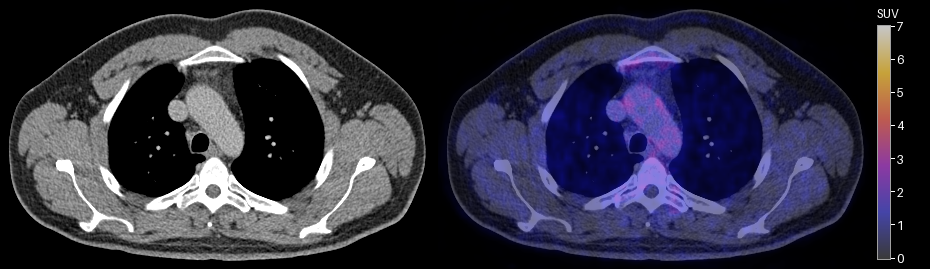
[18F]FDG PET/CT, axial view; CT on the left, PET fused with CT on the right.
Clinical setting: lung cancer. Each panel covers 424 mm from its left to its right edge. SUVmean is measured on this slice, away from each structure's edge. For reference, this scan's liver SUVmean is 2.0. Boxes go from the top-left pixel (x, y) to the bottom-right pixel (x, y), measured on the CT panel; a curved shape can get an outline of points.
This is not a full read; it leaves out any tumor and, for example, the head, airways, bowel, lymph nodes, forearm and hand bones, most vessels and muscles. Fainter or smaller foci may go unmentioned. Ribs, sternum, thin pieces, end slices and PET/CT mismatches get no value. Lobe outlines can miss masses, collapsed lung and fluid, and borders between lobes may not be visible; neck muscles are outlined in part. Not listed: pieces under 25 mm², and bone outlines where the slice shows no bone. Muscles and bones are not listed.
Chest.
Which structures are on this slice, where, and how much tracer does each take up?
The left lower lobe is at (240, 182) to (299, 199). The left upper lobe is at (231, 60) to (322, 187), SUVmean about 0.8, below the liver. The right upper lobe is at (108, 66) to (204, 196), SUVmean about 0.8, below the liver. Aorta, (188, 86) to (242, 155), SUVmean about 1.6, below the liver.